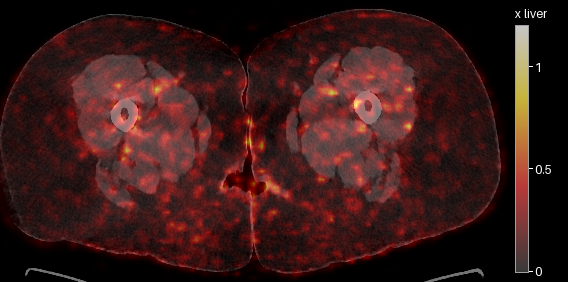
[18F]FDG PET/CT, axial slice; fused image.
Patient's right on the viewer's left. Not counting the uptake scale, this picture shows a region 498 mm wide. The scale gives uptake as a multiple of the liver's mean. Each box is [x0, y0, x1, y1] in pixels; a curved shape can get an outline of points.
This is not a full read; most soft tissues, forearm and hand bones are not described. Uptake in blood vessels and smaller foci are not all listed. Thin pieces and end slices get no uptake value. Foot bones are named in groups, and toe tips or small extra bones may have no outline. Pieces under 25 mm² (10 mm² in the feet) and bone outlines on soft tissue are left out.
Thigh level.
[{"structure": "left femur", "location": "[355, 88, 381, 122]", "uptake": "mean uptake 0.2 times the liver's"}, {"structure": "right femur", "location": "[110, 96, 137, 132]", "uptake": "mean uptake 0.2 times the liver's"}]